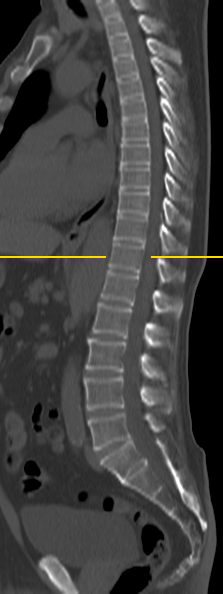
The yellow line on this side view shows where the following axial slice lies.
The slice is at T12.
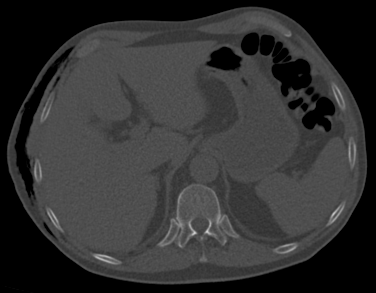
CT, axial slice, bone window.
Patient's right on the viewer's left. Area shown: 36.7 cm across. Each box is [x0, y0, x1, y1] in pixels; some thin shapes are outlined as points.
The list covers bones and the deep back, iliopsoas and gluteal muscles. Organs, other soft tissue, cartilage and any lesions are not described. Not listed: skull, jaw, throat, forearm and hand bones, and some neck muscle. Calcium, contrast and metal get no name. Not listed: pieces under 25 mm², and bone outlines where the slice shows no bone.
T12 vertebra: [175, 184, 226, 247]. Left 8th rib at [332, 82, 344, 109]. The left 9th rib is at [349, 138, 355, 167]. Left 10th rib: [327, 201, 344, 224]. Left 11th rib: [273, 242, 297, 252]. The left 12th rib is at [221, 215, 238, 237]. The right 8th rib is at [41, 93, 54, 121]. The right 9th rib is at [35, 159, 41, 180]. Right 10th rib: [47, 207, 61, 230]. The right 11th rib is at [93, 253, 120, 263]. Right 12th rib: [157, 219, 178, 246]. The left deep back muscles are at [208, 242, 269, 264]. The right deep back muscles are at [136, 245, 198, 269].